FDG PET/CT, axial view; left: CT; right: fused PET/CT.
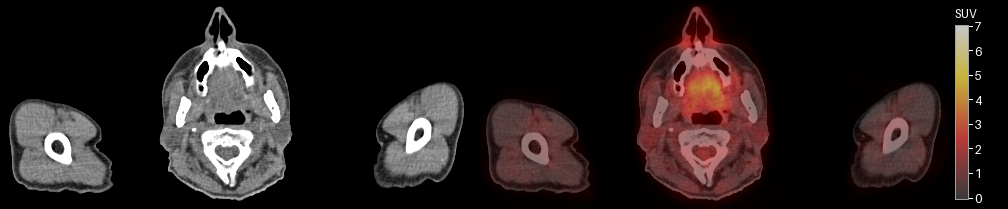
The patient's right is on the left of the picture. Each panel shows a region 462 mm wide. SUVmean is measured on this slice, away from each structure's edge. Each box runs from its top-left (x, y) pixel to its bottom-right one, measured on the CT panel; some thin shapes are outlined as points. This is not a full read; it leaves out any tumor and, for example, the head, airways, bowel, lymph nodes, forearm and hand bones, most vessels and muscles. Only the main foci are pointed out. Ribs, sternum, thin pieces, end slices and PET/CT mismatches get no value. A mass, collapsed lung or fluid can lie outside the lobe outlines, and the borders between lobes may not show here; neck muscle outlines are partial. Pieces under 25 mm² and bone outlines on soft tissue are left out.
Level of the upper cervical spine.
| Structure | Location | Uptake |
|---|---|---|
| left humerus | (406, 117) to (430, 153) | SUVmean 0.7 |
| right humerus | (44, 132) to (71, 164) | SUVmean 0.7 |
| cervical vertebra | (202, 129) to (252, 185) | SUVmean 1.0 |
Focal uptake at the level of the upper neck, near the midline, in front of the spine, at (209, 72) to (250, 113): peak SUV 4.3 in this picture.